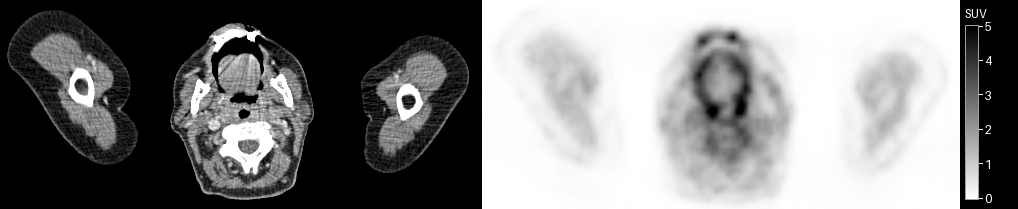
PET/CT with FDG, transverse slice; left: CT; right: PET, darker meaning more uptake.
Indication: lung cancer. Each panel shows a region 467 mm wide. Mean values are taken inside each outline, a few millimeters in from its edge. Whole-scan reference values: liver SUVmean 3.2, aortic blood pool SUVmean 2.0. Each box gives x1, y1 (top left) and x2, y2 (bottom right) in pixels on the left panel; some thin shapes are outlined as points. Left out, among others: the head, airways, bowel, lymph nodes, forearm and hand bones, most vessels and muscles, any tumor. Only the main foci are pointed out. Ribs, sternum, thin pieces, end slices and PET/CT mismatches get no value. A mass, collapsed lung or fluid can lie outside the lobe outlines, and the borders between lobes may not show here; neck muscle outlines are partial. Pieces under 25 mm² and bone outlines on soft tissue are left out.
Level of the upper cervical spine.
Left humerus, x1=396 y1=84 x2=421 y2=120, SUVmean 1.0. The right humerus is at x1=69 y1=68 x2=94 y2=107, SUVmean 1.2. Cervical vertebra x1=220 y1=121 x2=271 y2=173: SUVmean 2.8.
Focal uptake at the level of the upper neck, left of the midline, in front of the spine, at x1=253 y1=94 x2=263 y2=115: peak above SUV 5, the top of the scale. Focal uptake at the level of the upper neck, right of the midline, in front of the spine, at x1=225 y1=104 x2=235 y2=118: peak above SUV 5, the top of the scale.